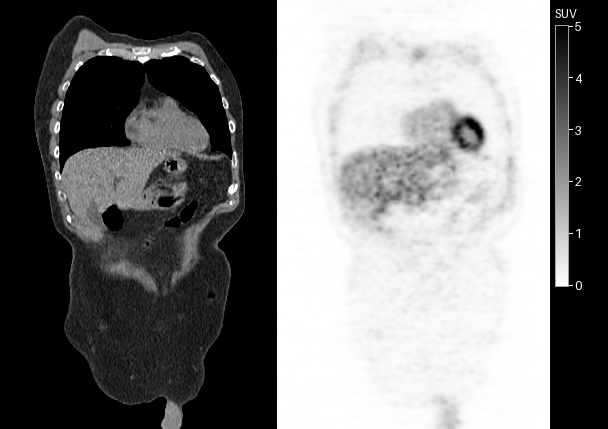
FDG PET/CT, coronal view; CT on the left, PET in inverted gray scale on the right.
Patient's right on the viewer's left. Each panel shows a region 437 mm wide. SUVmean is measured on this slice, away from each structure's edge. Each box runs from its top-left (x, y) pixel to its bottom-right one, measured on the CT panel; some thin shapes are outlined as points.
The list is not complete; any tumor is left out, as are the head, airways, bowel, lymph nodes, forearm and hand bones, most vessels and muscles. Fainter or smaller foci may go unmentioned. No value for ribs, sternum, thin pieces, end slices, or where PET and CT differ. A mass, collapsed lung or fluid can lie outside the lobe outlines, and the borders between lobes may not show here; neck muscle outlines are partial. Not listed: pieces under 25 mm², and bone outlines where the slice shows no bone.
The plane lies in the front part of the trunk.
[{"structure": "gallbladder", "location": "(86, 202) to (100, 224)", "uptake": "SUVmean about 1.4"}, {"structure": "liver", "location": "(61, 146) to (175, 224)", "uptake": "SUVmean about 1.9"}, {"structure": "left lower lobe", "location": "(213, 141) to (231, 156)"}, {"structure": "right lower lobe", "location": "outline (79, 137) (81, 139) (93, 139) (94, 141) (110, 143) (109, 145) (81, 147) (68, 154) (60, 168) (59, 142) (78, 139)", "uptake": "SUVmean about 0.2"}, {"structure": "right middle lobe", "location": "(59, 96) to (133, 143)", "uptake": "SUVmean about 0.2"}, {"structure": "left upper lobe", "location": "(145, 56) to (229, 143)", "uptake": "SUVmean about 0.2"}, {"structure": "right upper lobe", "location": "(65, 56) to (143, 104)", "uptake": "SUVmean about 0.2"}, {"structure": "stomach", "location": "(131, 182) to (185, 211) and (164, 154) to (186, 177)", "uptake": "SUVmean about 1.2"}, {"structure": "myocardium", "location": "(171, 114) to (210, 151)", "uptake": "SUVmean about 3.5"}, {"structure": "right atrium", "location": "(123, 109) to (150, 140)", "uptake": "SUVmean about 1.2"}, {"structure": "left ventricle", "location": "(181, 122) to (205, 147)", "uptake": "SUVmean about 2.9"}, {"structure": "right ventricle", "location": "(138, 97) to (184, 149)", "uptake": "SUVmean about 1.4"}, {"structure": "sternum", "location": "(131, 49) to (150, 61)"}, {"structure": "right ribs", "location": "(73, 62) to (81, 70) and (62, 82) to (69, 89) and (57, 101) to (62, 110) and (54, 122) to (58, 132) and (54, 146) to (58, 156) and (54, 170) to (59, 177) and (58, 191) to (64, 198) and (67, 215) to (69, 220)"}, {"structure": "left ribs", "location": "(192, 58) to (203, 65) and (211, 75) to (218, 83) and (222, 97) to (227, 108) and (228, 120) to (234, 132) and (232, 150) to (236, 166) and (229, 184) to (236, 192)"}]